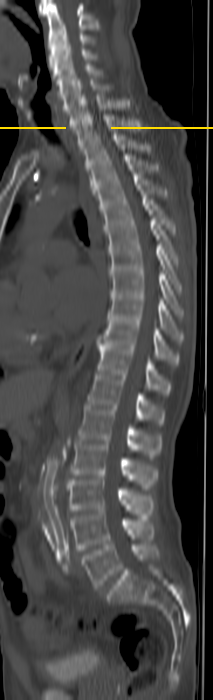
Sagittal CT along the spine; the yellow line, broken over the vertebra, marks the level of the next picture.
The slice is at T1.
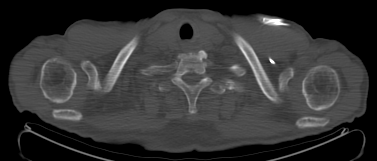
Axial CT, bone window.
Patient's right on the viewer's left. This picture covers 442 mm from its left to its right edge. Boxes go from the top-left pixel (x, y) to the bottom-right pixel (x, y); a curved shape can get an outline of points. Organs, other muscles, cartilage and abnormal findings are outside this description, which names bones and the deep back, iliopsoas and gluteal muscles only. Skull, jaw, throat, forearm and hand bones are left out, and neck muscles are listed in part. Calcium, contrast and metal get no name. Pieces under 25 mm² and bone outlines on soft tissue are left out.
On this slice:
- T1: (170, 56) to (210, 113)
- Part of T2: (210, 83) to (224, 93) and (159, 83) to (166, 91)
- Left rib 1: (228, 65) to (243, 76)
- Left rib 2: (225, 80) to (237, 88)
- Right rib 1: (142, 66) to (164, 74)
- Left clavicle: outline (236, 36) (251, 47) (270, 82) (287, 96) (280, 103) (270, 100) (260, 88) (251, 66) (236, 42)
- Right clavicle: outline (134, 38) (135, 45) (112, 87) (102, 94) (94, 93) (121, 50)
- Left humerus: (301, 65) to (339, 110)
- Right humerus: (40, 58) to (77, 103)
- Left scapula: outline (291, 69) (294, 88) (312, 110) (327, 119) (323, 125) (301, 127) (297, 124) (297, 103) (278, 89) (281, 77)
- Right scapula: outline (84, 62) (94, 67) (100, 81) (99, 87) (81, 100) (79, 119) (55, 117) (52, 109) (66, 101) (81, 82)
- Left paraspinal muscles: (198, 91) to (220, 115)
- Right paraspinal muscles: (162, 88) to (184, 113)